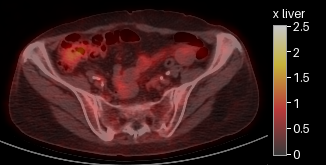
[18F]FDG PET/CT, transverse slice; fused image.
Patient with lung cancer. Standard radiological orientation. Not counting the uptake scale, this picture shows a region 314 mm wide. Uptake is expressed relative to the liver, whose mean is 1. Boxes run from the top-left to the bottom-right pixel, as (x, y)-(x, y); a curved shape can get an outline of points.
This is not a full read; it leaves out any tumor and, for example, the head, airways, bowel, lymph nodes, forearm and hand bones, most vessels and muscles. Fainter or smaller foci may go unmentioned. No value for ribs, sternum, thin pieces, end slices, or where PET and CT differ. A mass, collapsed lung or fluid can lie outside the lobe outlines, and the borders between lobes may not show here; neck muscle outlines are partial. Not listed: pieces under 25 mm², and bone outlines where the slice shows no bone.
The slice passes through the pelvis.
The left iliac artery is at (166, 71)-(170, 75). Left iliac vein at (162, 78)-(169, 84). The right iliac vein is at (95, 81)-(100, 87). The left deep back muscles are at (142, 134)-(157, 143). Right deep back muscles at (114, 134)-(132, 144). Left gluteus maximus at outline (209, 101) (213, 101) (213, 105) (208, 115) (188, 131) (177, 134) (183, 123). The right gluteus maximus is at outline (50, 108) (58, 109) (75, 120) (97, 140) (85, 139) (64, 126) (53, 117), mean uptake 0.3 times the liver's. Left gluteus medius, outline (235, 56) (240, 59) (237, 72) (225, 85) (186, 115) (187, 104) (194, 92), mean uptake 0.2 times the liver's. Right gluteus medius, outline (27, 65) (71, 97) (79, 106) (83, 119) (76, 118) (41, 95) (25, 74) (24, 68), mean uptake 0.3 times the liver's. Right gluteus minimus: (39, 70)-(53, 81). The left iliopsoas is at (170, 64)-(208, 82) and (208, 59)-(212, 64). Right iliopsoas, (62, 73)-(93, 90), mean uptake 0.4 times the liver's. Left ilium, outline (219, 33) (231, 35) (240, 49) (234, 49) (219, 68) (194, 85) (186, 99) (179, 123) (169, 136) (164, 136) (165, 127) (174, 113) (174, 89) (196, 79) (212, 65) (217, 54), mean uptake 0.5 times the liver's. Right ilium outline (38, 41) (43, 42) (49, 64) (56, 74) (72, 86) (96, 97) (98, 122) (109, 137) (108, 140) (101, 139) (91, 129) (79, 100) (68, 87) (45, 74) (31, 61) (24, 60) (25, 49): mean uptake 0.4 times the liver's. The sacrum is at (97, 90)-(173, 138), mean uptake 0.4 times the liver's.